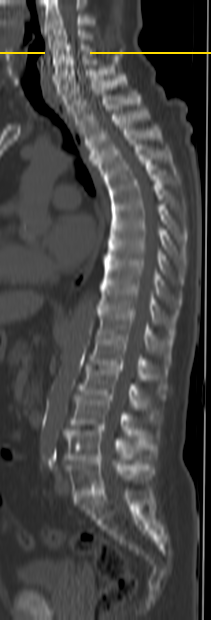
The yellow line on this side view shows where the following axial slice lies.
Level: C4.
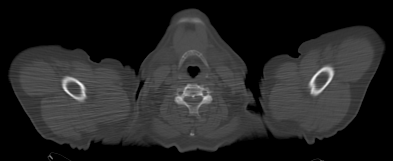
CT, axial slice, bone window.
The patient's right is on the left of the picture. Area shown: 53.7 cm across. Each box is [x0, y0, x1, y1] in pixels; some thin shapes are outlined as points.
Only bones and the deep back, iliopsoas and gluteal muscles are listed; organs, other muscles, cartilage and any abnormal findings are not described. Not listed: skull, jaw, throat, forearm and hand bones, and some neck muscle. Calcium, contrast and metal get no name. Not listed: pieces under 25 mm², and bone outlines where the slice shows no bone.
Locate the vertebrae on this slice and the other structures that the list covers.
C4 vertebra at [175, 84, 211, 117]. The left humerus is at [309, 64, 334, 95]. The right humerus is at [61, 75, 85, 101].